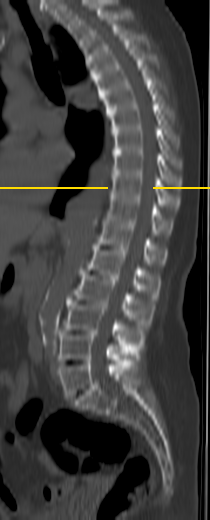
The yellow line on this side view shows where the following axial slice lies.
The line crosses the T10 vertebral body.
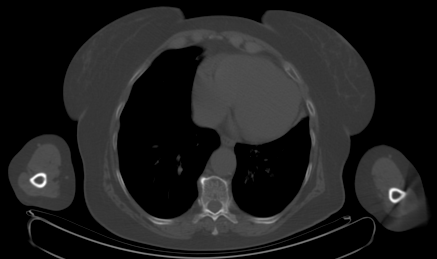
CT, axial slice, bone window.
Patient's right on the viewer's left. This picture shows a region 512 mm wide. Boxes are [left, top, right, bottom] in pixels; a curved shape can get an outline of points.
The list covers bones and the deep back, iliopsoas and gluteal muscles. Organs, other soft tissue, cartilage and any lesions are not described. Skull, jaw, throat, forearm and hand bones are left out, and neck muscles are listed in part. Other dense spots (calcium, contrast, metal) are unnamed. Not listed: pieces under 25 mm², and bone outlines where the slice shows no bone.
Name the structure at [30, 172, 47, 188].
Right humerus.
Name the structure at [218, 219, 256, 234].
Left deep back muscles.
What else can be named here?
Left humerus: [388, 187, 405, 202]
Left ribs: [290, 73, 300, 82] and [306, 101, 314, 116] and [310, 131, 314, 146] and [304, 164, 311, 185] and [249, 216, 277, 223]
Right deep back muscles: [170, 219, 211, 235]
Part of T9: [213, 229, 217, 234]
Right ribs: [129, 69, 144, 84] and [116, 103, 123, 119] and [113, 133, 116, 150] and [117, 171, 127, 196] and [149, 217, 174, 224]
T10 vertebra: [192, 176, 236, 222]